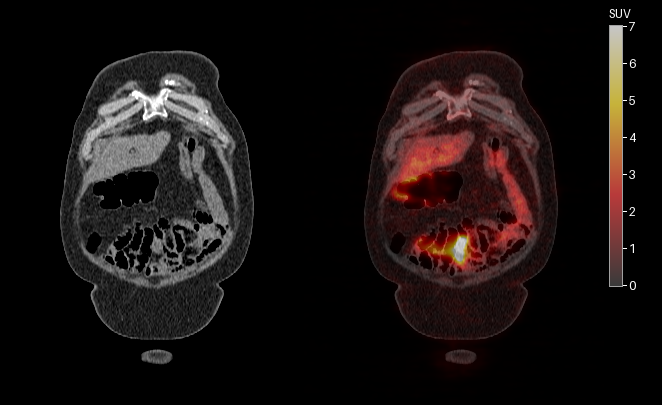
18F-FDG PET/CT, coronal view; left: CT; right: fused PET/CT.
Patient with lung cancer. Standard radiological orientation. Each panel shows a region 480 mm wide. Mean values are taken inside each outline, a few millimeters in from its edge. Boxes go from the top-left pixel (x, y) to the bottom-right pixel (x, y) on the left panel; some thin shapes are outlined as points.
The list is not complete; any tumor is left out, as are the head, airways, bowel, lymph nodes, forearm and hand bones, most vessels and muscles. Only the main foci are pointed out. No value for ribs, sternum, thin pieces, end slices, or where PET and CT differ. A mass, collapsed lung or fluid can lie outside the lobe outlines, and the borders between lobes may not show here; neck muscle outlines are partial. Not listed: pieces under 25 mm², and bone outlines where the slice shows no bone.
The plane lies in the front part of the trunk.
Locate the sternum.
At (134, 86) to (166, 108).
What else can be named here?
Liver: (87, 131) to (169, 181); SUVmean 2.2
Further areas of uptake in the abdomen or pelvis: (137, 236) to (163, 263), (103, 178) to (111, 181) and (128, 249) to (132, 252); highest among them: peak above SUV 7, the top of the scale.